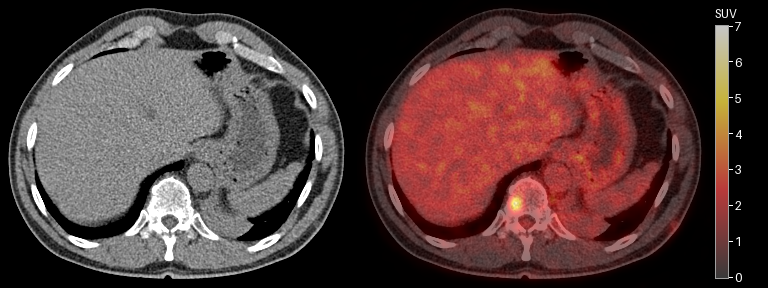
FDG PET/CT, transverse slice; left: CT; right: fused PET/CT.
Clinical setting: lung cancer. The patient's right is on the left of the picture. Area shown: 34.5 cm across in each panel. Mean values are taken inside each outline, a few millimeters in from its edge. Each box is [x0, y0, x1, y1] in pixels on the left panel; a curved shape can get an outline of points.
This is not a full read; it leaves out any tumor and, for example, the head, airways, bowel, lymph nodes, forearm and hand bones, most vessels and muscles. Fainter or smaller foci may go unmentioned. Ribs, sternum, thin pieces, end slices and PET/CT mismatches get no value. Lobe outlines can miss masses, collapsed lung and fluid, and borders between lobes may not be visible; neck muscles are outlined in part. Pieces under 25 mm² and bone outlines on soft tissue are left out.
Level of the lung bases and upper abdomen.
Liver [35, 47, 221, 222]: SUVmean about 2.4. Left lower lobe at outline 313,141 314,141 314,156 309,161 311,163 311,165 309,166 308,176 306,177 305,183 303,184 302,191 298,195 297,200 295,201 294,205 292,206 291,211 289,212 288,216 286,217 286,219 274,231 272,231 269,234 267,234 266,236 256,237 255,239 241,239 240,237 246,234 252,228 253,224 254,225 256,224 255,222 252,222 252,220 254,220 255,218 258,217 262,217 263,215 268,214 269,212 271,212 279,204 283,203 289,197 289,195 292,193 293,189 295,188 296,183 298,182 299,177 301,176 301,174 303,173 307,164 309,163 309,157 310,154 312,153 312,149 313,148. Right lower lobe: outline 176,163 181,163 180,168 166,169 152,181 134,222 126,230 111,236 81,237 69,233 53,217 39,193 38,183 57,213 69,223 81,227 108,226 132,211 149,178. The spleen is at [227, 161, 302, 216], SUVmean about 1.7. Stomach, [193, 49, 278, 189], SUVmean about 1.8. The aorta is at [187, 163, 214, 191], SUVmean about 2.1. Inferior vena cava: [156, 154, 169, 163]. The left deep back muscles are at [175, 237, 235, 265], SUVmean about 0.8. Right deep back muscles, [104, 237, 165, 262], SUVmean about 0.8. Vertebrae (parts of two levels), [140, 179, 192, 238] and [190, 232, 195, 238] and [163, 237, 175, 259], SUVmean about 1.8 away from the focus. Right ribs at [53, 64, 72, 83] and [27, 123, 35, 146] and [32, 184, 44, 213] and [126, 211, 148, 234] and [69, 235, 97, 246]. The left ribs are at [269, 58, 280, 71] and [303, 84, 315, 106] and [315, 135, 322, 159] and [299, 181, 311, 205] and [191, 214, 218, 239] and [249, 234, 280, 250].
Focal uptake in the spine, at [154, 198, 163, 209]: peak SUV 6.1 in this picture.